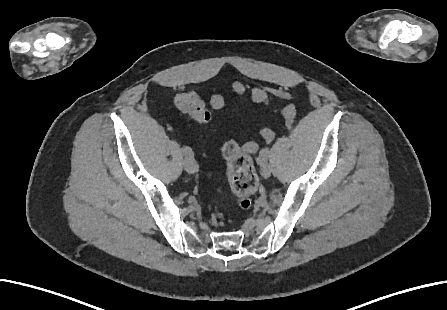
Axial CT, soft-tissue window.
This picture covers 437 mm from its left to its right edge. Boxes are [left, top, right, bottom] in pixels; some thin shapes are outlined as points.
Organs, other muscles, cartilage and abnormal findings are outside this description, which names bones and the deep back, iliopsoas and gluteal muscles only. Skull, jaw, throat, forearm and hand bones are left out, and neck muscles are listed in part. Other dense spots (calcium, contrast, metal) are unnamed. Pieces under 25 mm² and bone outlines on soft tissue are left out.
Pelvic level.
| Structure | Location |
|---|---|
| left ilium | outline 338,114 336,164 311,195 304,213 294,221 290,236 281,247 272,251 275,223 285,204 289,186 308,170 320,148 323,132 |
| right ilium | outline 113,112 127,128 136,153 162,183 175,209 181,238 175,248 149,211 142,192 123,170 111,118 |
| sacrum | [180, 225, 274, 267] |
| left deep back muscles | [241, 260, 255, 268] |
| right deep back muscles | [196, 257, 221, 269] |
| left gluteus maximus | outline 379,203 386,204 386,217 374,231 287,268 274,268 273,260 311,233 |
| right gluteus maximus | outline 70,196 148,240 169,247 187,264 189,271 181,274 154,268 97,245 71,222 68,214 |
| left gluteus medius | outline 361,124 377,136 386,172 386,189 375,199 310,228 305,221 311,212 358,166 |
| right gluteus medius | [71, 123, 150, 225] |
| left gluteus minimus | outline 347,120 358,124 354,162 334,188 316,195 316,190 338,162 339,126 |
| right gluteus minimus | outline 102,120 109,121 112,127 116,159 140,190 141,199 136,199 117,183 105,163 99,129 |
| left iliopsoas | [268, 106, 332, 177] |
| right iliopsoas | [124, 112, 181, 179] |